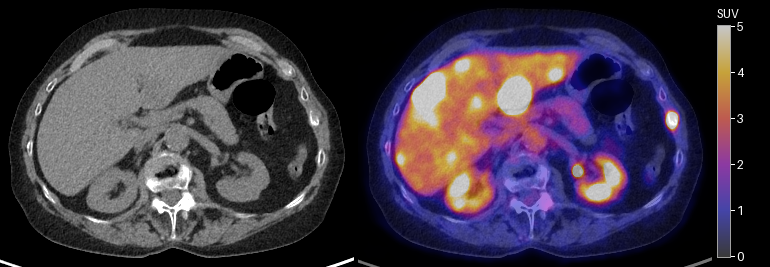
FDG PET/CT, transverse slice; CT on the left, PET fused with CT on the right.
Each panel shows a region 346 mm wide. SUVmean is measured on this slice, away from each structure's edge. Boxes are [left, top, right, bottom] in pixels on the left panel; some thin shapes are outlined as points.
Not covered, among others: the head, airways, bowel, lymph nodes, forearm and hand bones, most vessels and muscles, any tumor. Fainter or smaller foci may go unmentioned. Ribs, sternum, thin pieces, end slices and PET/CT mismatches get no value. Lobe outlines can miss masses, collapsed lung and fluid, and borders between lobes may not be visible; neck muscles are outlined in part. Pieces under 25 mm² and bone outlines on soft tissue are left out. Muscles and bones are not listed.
Abdomen.
On this slice:
- Left kidney: [215, 151, 268, 201]; above SUV 5, the top of the scale
- Right kidney: [86, 167, 136, 212]; above SUV 5, the top of the scale
- Liver: outline 175,45 219,45 233,52 208,75 205,76 200,65 191,66 186,77 194,83 183,87 174,96 172,81 166,74 156,73 149,77 134,95 137,110 117,120 120,128 139,128 142,131 136,143 122,158 97,173 73,195 55,189 41,170 48,156 44,152 37,155 38,128 51,99 54,117 75,129 82,122 78,112 80,103 90,97 88,71 78,70 80,68 121,47; SUVmean 3.1
- Pancreas: [175, 96, 237, 143]; SUVmean 1.9
- Stomach: [208, 51, 262, 101]; SUVmean 0.6; in or next to it: peak above SUV 5, the top of the scale
- Aorta: [163, 125, 188, 150]; SUVmean 2.7
- Inferior vena cava: [137, 128, 156, 144]
- Portal and splenic vein: [131, 108, 180, 126] and [201, 116, 208, 126]
Increased uptake in or close to the left kidney lies at [215, 165, 224, 176] and [228, 162, 261, 199]; highest among them: peak above SUV 5, the top of the scale. Increased uptake in or close to the right kidney lies at [92, 174, 110, 207]; peak above SUV 5, the top of the scale.
A focus of increased uptake lies at the edge of a left rib, at [308, 112, 319, 128]; peak above SUV 5, the top of the scale.
There is increased uptake at [54, 72, 87, 125], [139, 76, 172, 114], [97, 59, 111, 71], [191, 68, 200, 80], [90, 153, 97, 162] and [39, 154, 45, 163] (highest among them: peak above SUV 5, the top of the scale).